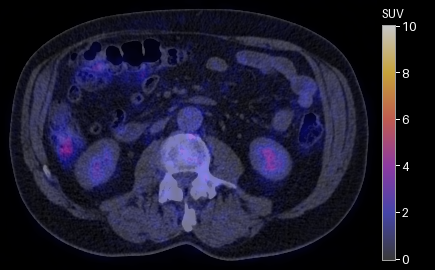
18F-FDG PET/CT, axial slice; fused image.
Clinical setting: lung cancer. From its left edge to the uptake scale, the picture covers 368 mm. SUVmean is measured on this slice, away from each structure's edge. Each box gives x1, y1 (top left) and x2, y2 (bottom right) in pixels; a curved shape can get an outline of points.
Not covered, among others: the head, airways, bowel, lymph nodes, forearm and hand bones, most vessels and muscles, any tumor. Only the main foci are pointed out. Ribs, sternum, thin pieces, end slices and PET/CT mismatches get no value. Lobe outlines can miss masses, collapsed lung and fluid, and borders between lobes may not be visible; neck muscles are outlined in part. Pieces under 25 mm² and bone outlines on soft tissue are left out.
Abdominal level.
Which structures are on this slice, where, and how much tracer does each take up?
Structures:
Left kidney: x1=250 y1=138 x2=290 y2=180; SUVmean 2.2
Right kidney: x1=74 y1=139 x2=120 y2=187
Aorta: x1=178 y1=107 x2=203 y2=130; SUVmean 1.6
Inferior vena cava: x1=151 y1=121 x2=164 y2=132
Left deep back muscles: x1=198 y1=193 x2=257 y2=243; SUVmean 0.6
Right deep back muscles: x1=111 y1=199 x2=178 y2=238; SUVmean 0.7
Left psoas: x1=208 y1=139 x2=241 y2=178; SUVmean 0.6
Right psoas: x1=136 y1=144 x2=155 y2=184; SUVmean 0.5
Vertebrae (parts of two levels): x1=159 y1=134 x2=235 y2=201 and x1=168 y1=185 x2=181 y2=200 and x1=191 y1=185 x2=204 y2=198 and x1=182 y1=207 x2=195 y2=230; SUVmean 1.7